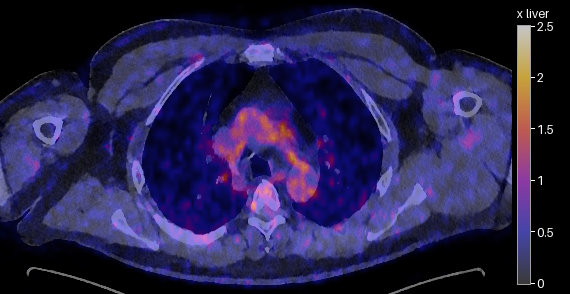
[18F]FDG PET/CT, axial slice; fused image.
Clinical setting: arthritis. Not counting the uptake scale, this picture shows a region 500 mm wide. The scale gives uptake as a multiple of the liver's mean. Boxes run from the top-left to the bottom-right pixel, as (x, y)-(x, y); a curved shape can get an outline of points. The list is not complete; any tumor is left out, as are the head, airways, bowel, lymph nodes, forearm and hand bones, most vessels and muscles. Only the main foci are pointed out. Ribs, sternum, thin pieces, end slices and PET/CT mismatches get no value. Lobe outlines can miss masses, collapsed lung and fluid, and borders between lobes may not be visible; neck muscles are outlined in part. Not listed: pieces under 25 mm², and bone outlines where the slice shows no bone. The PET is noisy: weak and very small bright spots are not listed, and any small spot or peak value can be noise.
Thoracic level.
On this slice:
Left lower lobe: (293, 202)-(346, 225)
Left upper lobe: (270, 57)-(383, 216); mean uptake 0.4 times the liver's
Right upper lobe: (143, 62)-(252, 233); mean uptake 0.4 times the liver's
Aorta: (235, 107)-(275, 147) and (287, 163)-(318, 201); mean uptake 1.1 times the liver's
Left deep back muscles: (272, 226)-(308, 250); mean uptake 0.4 times the liver's
Right deep back muscles: (228, 228)-(262, 251); mean uptake 0.4 times the liver's
Left humerus: (454, 91)-(481, 116); mean uptake 0.3 times the liver's
Right humerus: (32, 116)-(62, 144); mean uptake 0.3 times the liver's
Left scapula: outline (416, 185) (423, 188) (423, 201) (420, 204) (405, 207) (387, 230) (377, 238) (368, 238) (370, 232) (381, 231) (393, 221) (399, 209) (410, 198)
Right scapula: outline (115, 211) (123, 214) (133, 232) (157, 243) (157, 248) (150, 247) (116, 227) (112, 222) (112, 214); mean uptake 0.4 times the liver's
Sternum: (244, 44)-(274, 64)
Vertebra: (250, 182)-(280, 212) and (249, 217)-(283, 241); mean uptake 0.9 times the liver's
Right ribs: outline (200, 59) (203, 62) (174, 86) (160, 104) (159, 110) (149, 119) (155, 104) (172, 81) (184, 69) and (132, 158)-(143, 190) and outline (154, 212) (181, 231) (203, 235) (227, 226) (227, 233) (208, 244) (189, 244) (164, 231) (152, 216)
Left ribs: outline (360, 88) (364, 89) (365, 93) (376, 104) (377, 110) (387, 123) (390, 136) (388, 137) (381, 130) and (378, 164)-(391, 193)